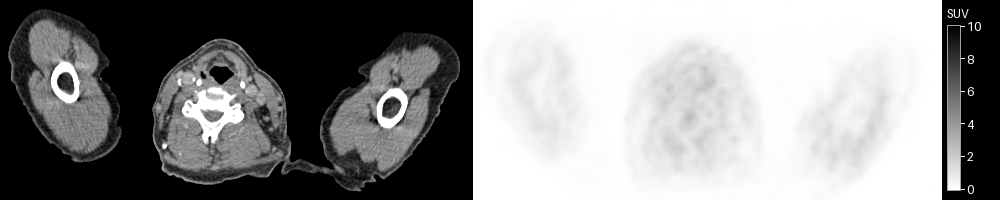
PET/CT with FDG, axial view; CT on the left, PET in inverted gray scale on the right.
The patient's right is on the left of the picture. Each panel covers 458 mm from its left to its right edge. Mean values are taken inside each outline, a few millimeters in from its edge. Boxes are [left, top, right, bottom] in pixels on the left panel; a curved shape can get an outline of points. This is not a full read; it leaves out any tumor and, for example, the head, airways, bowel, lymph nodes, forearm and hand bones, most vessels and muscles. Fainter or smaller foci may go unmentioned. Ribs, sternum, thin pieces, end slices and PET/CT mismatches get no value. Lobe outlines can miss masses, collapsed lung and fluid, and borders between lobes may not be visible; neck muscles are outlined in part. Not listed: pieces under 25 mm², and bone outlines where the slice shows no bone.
Middle of the neck.
| Structure | Location | Uptake |
|---|---|---|
| left humerus | [377, 88, 406, 129] | SUVmean about 0.7 |
| right humerus | [51, 61, 78, 103] | SUVmean about 0.5 |
| cervical vertebrae (parts of two levels) | [209, 88, 223, 93] and outline 201,91 205,91 203,96 212,103 220,102 224,92 234,96 228,105 239,103 243,114 240,121 223,124 212,142 211,135 206,137 208,141 204,141 200,120 183,113 186,100 196,105 | SUVmean about 1.4 |